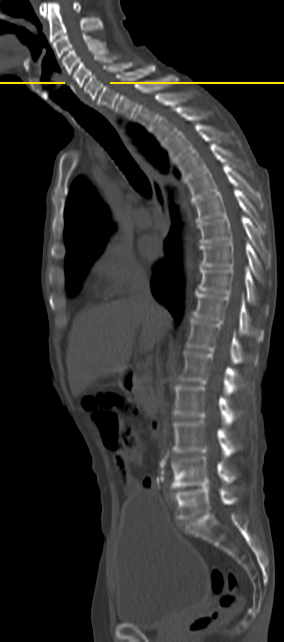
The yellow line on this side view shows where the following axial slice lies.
The line crosses the C6 vertebral body.
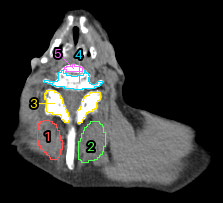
Axial CT, soft-tissue window.
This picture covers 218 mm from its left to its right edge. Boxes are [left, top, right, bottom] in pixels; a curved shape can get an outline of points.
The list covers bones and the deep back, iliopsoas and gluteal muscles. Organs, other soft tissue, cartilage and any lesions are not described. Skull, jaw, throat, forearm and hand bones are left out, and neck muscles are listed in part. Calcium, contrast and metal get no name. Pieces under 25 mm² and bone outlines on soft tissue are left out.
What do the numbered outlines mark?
1: right deep back muscles (part)
2: left deep back muscles (part)
3: C7 vertebra
4: C6 vertebra
5: C5 vertebra
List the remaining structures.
Part of T1: [66, 129, 74, 168]